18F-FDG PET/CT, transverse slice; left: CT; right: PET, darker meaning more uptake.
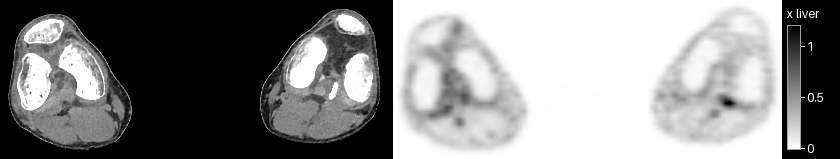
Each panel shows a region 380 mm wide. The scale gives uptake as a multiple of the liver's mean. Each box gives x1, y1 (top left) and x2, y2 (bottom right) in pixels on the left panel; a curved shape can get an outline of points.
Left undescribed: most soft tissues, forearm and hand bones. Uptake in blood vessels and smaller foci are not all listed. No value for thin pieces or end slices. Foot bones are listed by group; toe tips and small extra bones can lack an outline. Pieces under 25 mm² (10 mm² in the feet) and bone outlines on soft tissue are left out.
Knee region.
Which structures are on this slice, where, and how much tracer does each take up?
| Structure | Location | Uptake |
|---|---|---|
| left femur | x1=288 y1=36 x2=327 y2=90 and x1=341 y1=52 x2=373 y2=102 | about 0.1 x liver |
| right femur | x1=57 y1=42 x2=104 y2=99 and x1=17 y1=51 x2=50 y2=110 | about 0.1 x liver |
| left kneecap | x1=338 y1=14 x2=365 y2=33 | about 0.1 x liver |
| right kneecap | x1=23 y1=19 x2=62 y2=42 | about 0.1 x liver |
| left tibia | x1=329 y1=82 x2=339 y2=101 | - |